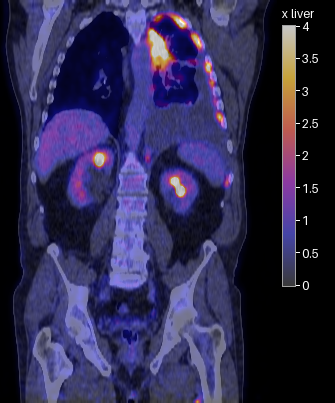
18F-FDG PET/CT, coronal view; PET fused with CT.
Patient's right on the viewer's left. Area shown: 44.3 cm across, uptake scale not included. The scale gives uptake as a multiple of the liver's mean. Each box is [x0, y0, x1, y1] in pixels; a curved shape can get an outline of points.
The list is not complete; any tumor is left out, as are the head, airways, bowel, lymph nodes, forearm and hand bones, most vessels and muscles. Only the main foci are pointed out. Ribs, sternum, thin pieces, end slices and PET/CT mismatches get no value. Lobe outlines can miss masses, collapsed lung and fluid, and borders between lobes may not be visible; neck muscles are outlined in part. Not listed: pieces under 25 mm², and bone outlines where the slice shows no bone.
The plane lies in the back part of the trunk.
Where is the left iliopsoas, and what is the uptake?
At [165, 256, 201, 286]; mean uptake 0.3 times the liver's.
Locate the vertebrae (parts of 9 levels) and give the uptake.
At [111, 0, 127, 5] and [141, 0, 158, 5] and [125, 12, 145, 27] and [129, 28, 142, 43] and [121, 156, 143, 171] and [118, 175, 147, 193] and [117, 197, 146, 215] and [115, 216, 143, 236] and [113, 234, 143, 255] and [111, 256, 147, 274]; mean uptake 0.8 times the liver's.
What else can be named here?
Right kidney: [66, 150, 113, 208]; mean uptake 1.3 times the liver's
Right ribs: [106, 0, 108, 5] and [114, 9, 124, 15] and [80, 19, 90, 27] and [67, 37, 73, 46] and [58, 53, 63, 61] and [53, 69, 58, 74] and [50, 81, 55, 90] and [47, 94, 52, 102] and [42, 112, 46, 121] and [34, 137, 38, 149] and [32, 172, 34, 183] and [40, 206, 42, 211]
Right femur: [33, 328, 72, 402] and [67, 325, 79, 336]; mean uptake 0.4 times the liver's
Left ilium, acetabulum and ischium: outline 206,241 212,241 215,249 212,255 209,256 206,265 199,272 193,287 192,308 195,309 196,315 194,318 181,318 177,322 178,343 174,343 168,352 162,356 159,368 155,374 152,374 149,366 153,356 157,356 160,352 163,343 172,291 174,287 179,287 180,284 188,281 196,269 202,265; mean uptake 0.5 times the liver's
Right gluteus minimus: [49, 281, 67, 327]; mean uptake 0.5 times the liver's
Left psoas: [147, 197, 170, 268]; mean uptake 0.4 times the liver's
Right scapula: outline 57,0 63,0 63,5 50,28 47,43 42,53 41,65 36,75 36,99 31,99 32,59 40,28 44,21 43,6 54,6; mean uptake 0.6 times the liver's
Sacrum: [110, 272, 144, 286]; mean uptake 0.8 times the liver's
Spleen: [177, 144, 225, 186]; mean uptake 0.9 times the liver's
Liver: [35, 109, 108, 183]; here 1.1 times the whole liver's mean
Right gluteus medius: [26, 256, 55, 336]; mean uptake 0.4 times the liver's
Left scapula: [210, 6, 228, 27] and [196, 0, 202, 5]; mean uptake 0.5 times the liver's
Right psoas: [91, 194, 114, 255]; mean uptake 0.4 times the liver's
Left gluteus medius: [207, 253, 229, 327]; mean uptake 0.3 times the liver's
Left kidney: [159, 172, 198, 215]; mean uptake 1.6 times the liver's
Aorta: [125, 41, 152, 152]; mean uptake 0.8 times the liver's
Left iliac vein: [149, 281, 153, 290]
Left gluteus minimus: [193, 275, 210, 324]; mean uptake 0.4 times the liver's
Right upper lobe: [57, 12, 127, 83]; mean uptake 0.3 times the liver's
Left humerus: [210, 0, 236, 15]; mean uptake 0.1 times the liver's
Right ilium, acetabulum and ischium: outline 50,244 55,244 57,247 58,258 61,262 61,268 66,272 66,277 71,278 75,284 85,287 87,291 85,311 94,334 97,349 107,362 107,365 110,366 109,374 106,377 105,374 101,374 93,361 86,358 83,347 80,343 76,343 75,331 67,327 65,321 69,302 67,287 48,252; mean uptake 0.6 times the liver's
Right humerus: [43, 0, 56, 5]
Right middle lobe: [57, 81, 78, 86]
Right lower lobe: [48, 59, 121, 136]; mean uptake 0.4 times the liver's
Right iliopsoas: [62, 256, 91, 286]; mean uptake 0.4 times the liver's
Left femur: [173, 316, 225, 402]; mean uptake 0.4 times the liver's
Left ribs: [147, 9, 155, 15] and [180, 19, 190, 27] and [198, 37, 203, 49] and [205, 56, 211, 65] and [210, 72, 216, 80] and [213, 87, 220, 96] and [217, 100, 223, 108] and [221, 119, 225, 127] and [228, 141, 231, 152] and [229, 175, 232, 183]
On PET there is increased uptake at [169, 175, 186, 196], in or next to the left kidney (peak above 4 times the liver's mean, the top of the scale). On PET there is increased uptake at [77, 181, 79, 186] and [92, 153, 107, 168], in or next to the right kidney (highest among them: peak above 4 times the liver's mean, the top of the scale).
An area of increased uptake lies in the chest, left of the midline, next to the aorta, covering [145, 22, 176, 74]; peak above 4 times the liver's mean, the top of the scale. Increased uptake in the chest, left of the midline, next to a left rib covers [152, 12, 187, 30] (peak above 4 times the liver's mean, the top of the scale). A focus of increased uptake lies in the chest, left of the midline, next to a left rib, at [203, 59, 212, 74]; peak above 4 times the liver's mean, the top of the scale. Focal uptake in the chest, left of the midline, at [188, 31, 201, 52]: peak above 4 times the liver's mean, the top of the scale. A focus of increased uptake lies in the lower chest or upper abdomen, left of the midline, next to a left rib, at [216, 112, 223, 121]; peak uptake 3.8 times the liver's mean. There is a focus of increased uptake in the chest, left of the midline, next to a left rib (peak uptake 2.9 times the liver's mean), at [208, 78, 215, 90].
There is also increased uptake at [226, 181, 228, 183] (peak uptake 2.3 times the liver's mean).